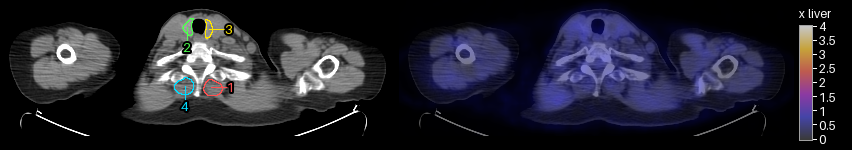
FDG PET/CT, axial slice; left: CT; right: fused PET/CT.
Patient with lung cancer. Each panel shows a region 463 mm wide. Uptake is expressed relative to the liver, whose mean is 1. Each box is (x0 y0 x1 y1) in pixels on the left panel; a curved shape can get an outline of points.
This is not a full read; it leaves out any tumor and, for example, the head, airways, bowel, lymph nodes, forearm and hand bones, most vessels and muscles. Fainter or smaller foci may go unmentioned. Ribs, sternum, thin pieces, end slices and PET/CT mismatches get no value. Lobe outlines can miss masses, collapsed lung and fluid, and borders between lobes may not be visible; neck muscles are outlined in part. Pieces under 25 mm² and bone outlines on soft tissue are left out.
Lower neck and top of the chest.
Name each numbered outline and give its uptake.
1: left paraspinal muscles, about 0.5 x liver
2: right lobe of the thyroid
3: left lobe of the thyroid
4: right paraspinal muscles, about 0.5 x liver
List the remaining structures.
Left clavicle: (298 79 302 92)
Left humerus: (314 55 338 77); about 0.2 x liver
Right humerus: (57 44 75 63); about 0.4 x liver
Left scapula: (302 73 321 91)
Vertebrae (parts of two levels): (187 46 211 62) and (182 66 210 96) and (207 67 224 80) and (171 73 183 81)
Right ribs: (157 49 185 65) and (159 73 169 80)
Left ribs: (215 52 243 61) and (221 68 249 79)